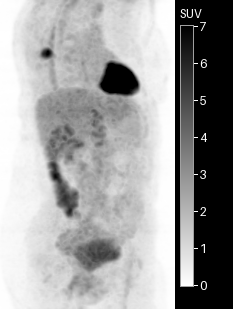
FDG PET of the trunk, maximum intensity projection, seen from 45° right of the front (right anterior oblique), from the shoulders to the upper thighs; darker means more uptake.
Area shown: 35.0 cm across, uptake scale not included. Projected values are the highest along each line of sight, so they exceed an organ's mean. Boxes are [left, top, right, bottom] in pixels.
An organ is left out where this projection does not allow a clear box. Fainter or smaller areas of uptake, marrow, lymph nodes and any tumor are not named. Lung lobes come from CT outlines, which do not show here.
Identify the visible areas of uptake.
| Structure | Location | Uptake |
|---|---|---|
| left thyroid lobe | [86, 0, 105, 20] | projected value about SUV 2.1 |
| heart | [75, 56, 142, 99] | peak over SUV 7, where the scale ends |
| liver | [33, 86, 142, 158] | projected value about SUV 2.9 |
| left kidney | [84, 106, 109, 156] | peak SUV 4.6 in this picture |
| right kidney | [40, 122, 79, 170] | peak SUV 5.7 in this picture |
| urinary bladder | [71, 236, 121, 272] | peak SUV 5.4 in this picture |
There is a focus of increased uptake in the chest, right of the midline (peak over SUV 7, where the scale ends), at [39, 47, 54, 59]. Focal uptake over the liver, at [67, 140, 83, 147]: peak SUV 5.0 in this picture.
Further areas of uptake project over the abdomen or pelvis at [49, 164, 78, 216]; peak SUV 6.8 in this picture.